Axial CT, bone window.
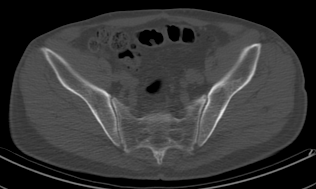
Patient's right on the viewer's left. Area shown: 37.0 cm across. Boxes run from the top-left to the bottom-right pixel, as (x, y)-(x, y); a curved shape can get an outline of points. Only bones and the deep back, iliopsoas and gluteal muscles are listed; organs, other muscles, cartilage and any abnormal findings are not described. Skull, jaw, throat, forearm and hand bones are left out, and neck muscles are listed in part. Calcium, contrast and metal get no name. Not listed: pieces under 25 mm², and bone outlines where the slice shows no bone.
The slice passes through the pelvis.
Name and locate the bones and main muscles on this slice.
[{"structure": "left ilium", "location": "outline (257, 43) (260, 44) (260, 52) (252, 77) (230, 98) (212, 132) (200, 145) (199, 125) (206, 95) (237, 61) (242, 51)"}, {"structure": "right ilium", "location": "outline (42, 47) (59, 55) (82, 77) (110, 96) (116, 118) (116, 144) (105, 133) (88, 105) (61, 84) (40, 50)"}, {"structure": "sacrum", "location": "(112, 97)-(205, 163)"}, {"structure": "left deep back muscles", "location": "(167, 151)-(185, 165)"}, {"structure": "right deep back muscles", "location": "(130, 149)-(153, 165)"}, {"structure": "left gluteus maximus", "location": "outline (274, 123) (278, 124) (278, 129) (267, 139) (235, 149) (208, 162) (198, 161) (208, 147) (225, 136)"}, {"structure": "right gluteus maximus", "location": "(39, 126)-(123, 165)"}, {"structure": "left gluteus medius", "location": "(223, 57)-(291, 128)"}, {"structure": "right gluteus medius", "location": "(22, 67)-(97, 130)"}, {"structure": "left gluteus minimus", "location": "outline (267, 49) (276, 51) (279, 57) (266, 81) (246, 99) (236, 102) (234, 96) (256, 75) (262, 54)"}, {"structure": "right gluteus minimus", "location": "outline (37, 56) (55, 78) (83, 102) (85, 108) (76, 107) (54, 92) (34, 66)"}, {"structure": "left iliopsoas", "location": "(204, 33)-(256, 81)"}, {"structure": "right iliopsoas", "location": "(53, 44)-(111, 87)"}]